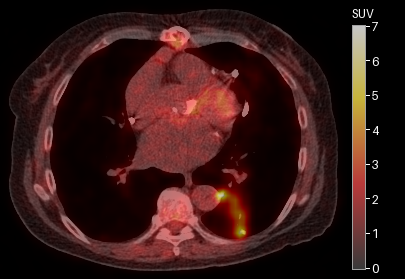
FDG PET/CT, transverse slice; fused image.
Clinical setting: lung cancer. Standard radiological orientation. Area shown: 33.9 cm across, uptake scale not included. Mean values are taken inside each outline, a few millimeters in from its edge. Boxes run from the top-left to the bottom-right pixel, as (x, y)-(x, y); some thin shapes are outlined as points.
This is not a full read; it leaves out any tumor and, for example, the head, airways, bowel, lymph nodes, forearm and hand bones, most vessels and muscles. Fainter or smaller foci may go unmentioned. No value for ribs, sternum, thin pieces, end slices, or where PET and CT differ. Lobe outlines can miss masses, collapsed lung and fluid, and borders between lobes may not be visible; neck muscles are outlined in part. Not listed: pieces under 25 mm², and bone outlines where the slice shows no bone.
The slice passes through the chest.
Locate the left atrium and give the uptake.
At (142, 118)-(213, 170); SUVmean about 1.4.
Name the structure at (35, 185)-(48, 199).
Right scapula.
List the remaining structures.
Right lower lobe: (51, 135)-(183, 241); SUVmean about 0.3
Aorta: (191, 185)-(220, 211) and (161, 85)-(180, 107); SUVmean about 1.7
Myocardium: (194, 83)-(236, 130); SUVmean about 2.6
Right atrium: (125, 61)-(160, 127); SUVmean about 1.5
Left lower lobe: (193, 117)-(300, 234) and (202, 211)-(230, 237); SUVmean about 0.4
Vertebrae (parts of three levels): (157, 191)-(192, 224) and (182, 226)-(190, 231) and (156, 232)-(193, 244) and (173, 248)-(178, 254); SUVmean about 2.5
Right ventricle: (174, 55)-(213, 93); SUVmean about 1.4
Left ribs: (279, 69)-(295, 88) and (298, 109)-(306, 128) and (298, 148)-(304, 171) and (274, 195)-(295, 225) and (191, 216)-(230, 243)
Right ribs: (93, 38)-(109, 50) and (53, 78)-(67, 105) and (45, 128)-(52, 150) and (47, 171)-(55, 193) and (62, 215)-(89, 244) and (135, 216)-(159, 243)
Right upper lobe: outline (117, 40) (135, 42) (117, 47) (106, 68) (80, 68) (91, 55)
Right middle lobe: (53, 40)-(161, 145); SUVmean about 0.3
Left deep back muscles: (182, 240)-(223, 256); SUVmean about 1.4
Right deep back muscles: (136, 242)-(170, 257); SUVmean about 1.6
Left upper lobe: (188, 43)-(297, 148); SUVmean about 0.4
Focal uptake in the left lung field, in or next to the left lower lobe, at (216, 189)-(246, 238): peak SUV 6.6 in this picture. A focus of increased uptake lies in the chest, near the midline, at (172, 37)-(182, 47); peak SUV 3.5 in this picture.